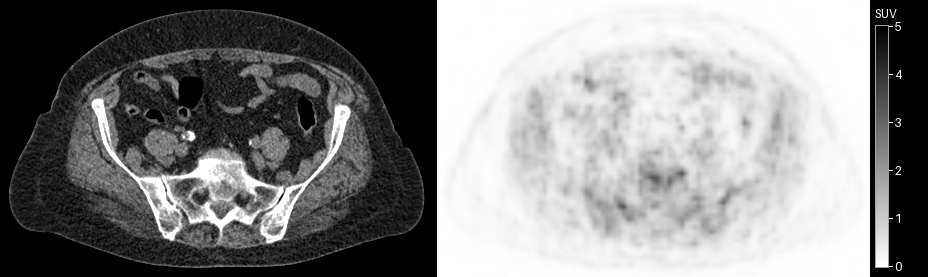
FDG PET/CT, axial slice; left: CT; right: PET, darker meaning more uptake.
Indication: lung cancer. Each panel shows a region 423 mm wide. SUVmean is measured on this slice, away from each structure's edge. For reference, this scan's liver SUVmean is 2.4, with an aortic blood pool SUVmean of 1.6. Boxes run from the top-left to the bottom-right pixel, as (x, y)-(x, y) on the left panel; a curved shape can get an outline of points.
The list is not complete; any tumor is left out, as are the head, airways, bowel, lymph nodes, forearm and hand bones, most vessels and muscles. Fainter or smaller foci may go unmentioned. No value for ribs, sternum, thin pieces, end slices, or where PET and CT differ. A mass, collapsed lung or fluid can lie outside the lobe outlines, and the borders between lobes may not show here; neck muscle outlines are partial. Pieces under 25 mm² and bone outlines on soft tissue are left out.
Pelvis.
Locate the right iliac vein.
At (176, 142)-(187, 155).
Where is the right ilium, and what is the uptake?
Outline (96, 98) (103, 100) (110, 143) (118, 159) (137, 175) (161, 178) (165, 200) (179, 212) (181, 225) (173, 240) (166, 239) (159, 231) (153, 210) (139, 184) (108, 154) (91, 106) (91, 101); SUVmean 1.5.
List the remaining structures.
Left iliacus: outline (330, 116) (332, 134) (328, 154) (298, 180) (282, 178) (285, 172) (294, 172) (321, 146) (324, 124); SUVmean 0.7
Left iliac vein: (252, 153)-(264, 167)
Right gluteus minimus: (88, 115)-(109, 158)
Right iliac artery: (181, 132)-(194, 140)
Right deep back muscles: (182, 225)-(214, 246); SUVmean 0.7
Left ilium: outline (339, 104) (350, 109) (341, 145) (330, 162) (299, 193) (281, 239) (266, 242) (260, 231) (263, 217) (276, 208) (288, 187) (304, 183) (328, 156) (335, 106); SUVmean 1.6
Left gluteus maximus: (293, 207)-(346, 235); SUVmean 0.5
Left psoas: (261, 128)-(287, 161); SUVmean 1.0
Left iliac artery: (250, 136)-(260, 147)
Right iliacus: (119, 148)-(158, 175) and (110, 124)-(117, 149); SUVmean 0.5
Right gluteus maximus: (87, 198)-(154, 238); SUVmean 0.6
Sacrum: (163, 158)-(282, 235); SUVmean 1.6
Right gluteus medius: outline (78, 121) (86, 125) (98, 155) (144, 196) (149, 205) (147, 214) (136, 211) (114, 195) (82, 186) (70, 177) (68, 141) (71, 127); SUVmean 0.8
Left gluteus medius: outline (352, 125) (360, 127) (368, 147) (369, 167) (363, 183) (335, 195) (308, 215) (295, 220) (296, 204) (309, 185) (339, 160); SUVmean 0.8
Right psoas: (147, 130)-(177, 160); SUVmean 1.1
Left deep back muscles: (225, 225)-(257, 248); SUVmean 0.8